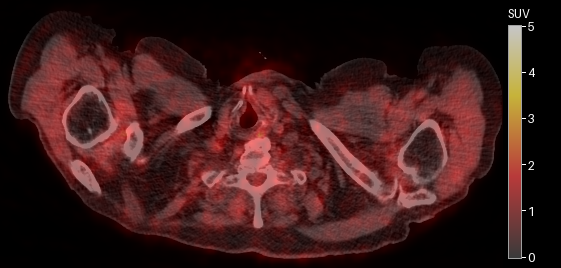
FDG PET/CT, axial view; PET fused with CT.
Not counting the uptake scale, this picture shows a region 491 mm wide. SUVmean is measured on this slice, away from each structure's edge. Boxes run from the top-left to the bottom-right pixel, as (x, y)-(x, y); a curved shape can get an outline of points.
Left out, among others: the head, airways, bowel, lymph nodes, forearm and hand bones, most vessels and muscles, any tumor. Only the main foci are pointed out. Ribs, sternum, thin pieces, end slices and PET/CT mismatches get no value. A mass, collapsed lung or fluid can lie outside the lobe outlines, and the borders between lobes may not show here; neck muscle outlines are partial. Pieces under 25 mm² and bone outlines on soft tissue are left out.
The slice passes through the lower neck.
[{"structure": "left thyroid lobe", "location": "(272, 117)-(277, 123)"}, {"structure": "right thyroid lobe", "location": "(219, 114)-(229, 133)"}, {"structure": "left deep back muscles (part)", "location": "(265, 187)-(294, 220)", "uptake": "SUVmean about 0.9"}, {"structure": "right deep back muscles (part)", "location": "(215, 190)-(250, 218)", "uptake": "SUVmean about 1.1"}, {"structure": "left clavicle", "location": "outline (310, 120) (323, 125) (355, 159) (377, 172) (385, 183) (395, 176) (394, 194) (382, 198) (355, 180) (313, 130)", "uptake": "SUVmean about 0.9"}, {"structure": "right clavicle", "location": "(174, 107)-(211, 134) and (138, 156)-(145, 161)", "uptake": "SUVmean about 1.0"}, {"structure": "left humerus", "location": "(397, 119)-(447, 186)", "uptake": "SUVmean about 0.5"}, {"structure": "right humerus", "location": "(62, 84)-(117, 148)", "uptake": "SUVmean about 0.5"}, {"structure": "left scapula", "location": "(397, 177)-(434, 208)", "uptake": "SUVmean about 0.8"}, {"structure": "right scapula", "location": "(98, 123)-(142, 162) and (70, 159)-(99, 192)", "uptake": "SUVmean about 0.8"}, {"structure": "vertebrae (parts of two levels)", "location": "(240, 138)-(270, 167) and outline (239, 165) (253, 170) (244, 176) (251, 187) (265, 183) (268, 175) (260, 170) (268, 165) (296, 181) (294, 184) (272, 184) (259, 196) (261, 226) (254, 226) (254, 196) (247, 189) (241, 186) (217, 187) (220, 179) (238, 175)", "uptake": "SUVmean about 1.1"}, {"structure": "right rib", "location": "(202, 171)-(226, 186)"}, {"structure": "left rib", "location": "(291, 169)-(305, 183)"}]